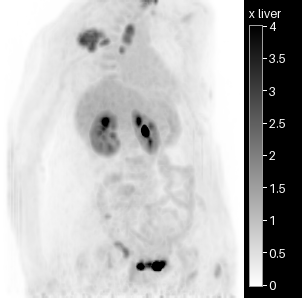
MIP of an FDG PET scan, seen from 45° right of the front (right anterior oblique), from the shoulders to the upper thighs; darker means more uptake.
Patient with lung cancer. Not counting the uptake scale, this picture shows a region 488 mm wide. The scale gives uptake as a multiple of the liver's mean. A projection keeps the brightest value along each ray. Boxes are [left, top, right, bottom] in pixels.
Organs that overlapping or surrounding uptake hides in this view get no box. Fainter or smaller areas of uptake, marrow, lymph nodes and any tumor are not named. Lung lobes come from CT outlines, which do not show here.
| Structure | Location | Uptake |
|---|---|---|
| heart | [118, 54, 185, 103] | peak uptake 1.0 times the liver's mean |
| liver | [74, 74, 181, 155] | projected value about 1.1 x the liver's mean |
| left kidney | [126, 107, 161, 155] | peak above 4 times the liver's mean, the top of the scale |
| right kidney | [85, 110, 121, 158] | peak above 4 times the liver's mean, the top of the scale |
| urinary bladder | [132, 257, 169, 273] | peak above 4 times the liver's mean, the top of the scale |
Increased uptake in the chest, right of the midline covers [76, 27, 106, 53] (peak uptake 3.1 times the liver's mean). There is a focus of increased uptake in the chest, near the midline (peak uptake 2.7 times the liver's mean), at [120, 24, 135, 45]. There is a focus of increased uptake in the lower neck, near the midline (peak uptake 2.6 times the liver's mean), at [140, 0, 158, 8]. There is a focus of increased uptake in the chest, near the midline (peak uptake 2.2 times the liver's mean), at [119, 44, 126, 53].